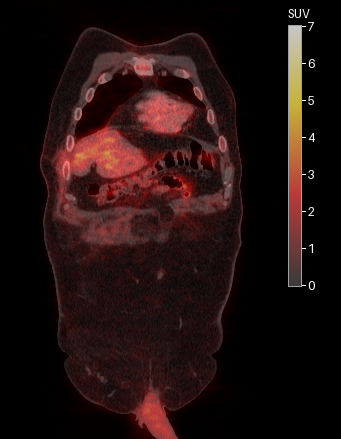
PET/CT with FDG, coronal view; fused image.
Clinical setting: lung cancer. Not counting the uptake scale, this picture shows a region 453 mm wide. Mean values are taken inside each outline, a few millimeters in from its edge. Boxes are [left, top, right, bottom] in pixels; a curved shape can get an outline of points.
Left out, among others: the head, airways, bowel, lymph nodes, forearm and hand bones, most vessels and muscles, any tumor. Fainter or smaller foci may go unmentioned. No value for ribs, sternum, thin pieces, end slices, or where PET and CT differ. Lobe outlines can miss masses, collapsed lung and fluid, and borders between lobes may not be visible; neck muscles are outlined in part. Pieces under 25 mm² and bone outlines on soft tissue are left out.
The plane lies in the front part of the trunk.
| Structure | Location | Uptake |
|---|---|---|
| liver | [70, 129, 147, 178] | mean SUV 2.5 |
| middle lobe of the right lung | [75, 92, 131, 136] | mean SUV 0.4 |
| upper lobe of the left lung | [159, 76, 204, 106] | mean SUV 0.4 |
| upper lobe of the right lung | [91, 74, 140, 100] | mean SUV 0.4 |
| heart muscle | [177, 102, 194, 119] | - |
| right ventricle | [135, 90, 184, 132] | mean SUV 1.9 |
| sternum | [134, 57, 151, 75] | - |
| right ribs | [98, 73, 104, 82] and [85, 88, 92, 100] and [74, 107, 80, 119] and [66, 135, 72, 149] and [62, 161, 67, 177] | - |
| left ribs | [183, 69, 189, 76] and [195, 86, 202, 99] and [207, 109, 213, 123] and [219, 136, 225, 151] | - |